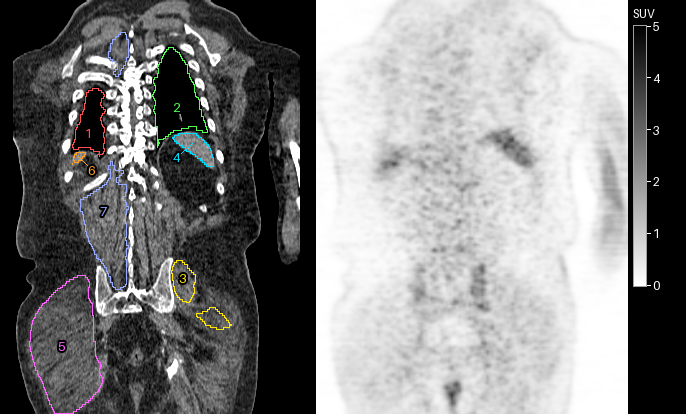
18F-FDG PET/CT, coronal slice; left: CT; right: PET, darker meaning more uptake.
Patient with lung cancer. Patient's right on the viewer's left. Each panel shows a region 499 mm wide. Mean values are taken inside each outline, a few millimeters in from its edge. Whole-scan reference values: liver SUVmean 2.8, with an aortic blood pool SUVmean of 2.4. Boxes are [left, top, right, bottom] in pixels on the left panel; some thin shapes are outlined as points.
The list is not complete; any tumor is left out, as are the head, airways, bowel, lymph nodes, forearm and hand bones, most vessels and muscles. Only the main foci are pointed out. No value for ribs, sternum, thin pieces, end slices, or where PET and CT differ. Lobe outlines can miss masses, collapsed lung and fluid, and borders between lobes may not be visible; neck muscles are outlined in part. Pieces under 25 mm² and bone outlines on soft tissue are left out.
The plane lies in the back part of the trunk.
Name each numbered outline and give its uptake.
1: lower lobe of the right lung, mean SUV 0.6, well below the liver
2: lower lobe of the left lung, mean SUV 0.7, well below the liver
3: left gluteus medius, mean SUV 0.9
4: spleen, mean SUV 2.6, similar to the liver
5: right gluteus maximus, mean SUV 0.7
6: liver
7: right paraspinal muscles, mean SUV 0.9
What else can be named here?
Left paraspinal muscles: [135, 187, 172, 287] and [134, 28, 154, 61]; mean SUV 1.0
Left gluteus maximus: [194, 294, 240, 409] and [206, 288, 213, 291]; mean SUV 0.8
Left iliac bone: [153, 257, 172, 312]; mean SUV 2.0
Left ischium: [167, 358, 180, 377]
Right iliac bone: [94, 266, 109, 312]; mean SUV 1.7
Sacrum: [101, 279, 161, 316]; mean SUV 1.2
Left humerus: [289, 140, 299, 164]; mean SUV 1.1
Left scapula: outline 185,24 193,32 202,37 208,52 217,52 219,59 215,65 211,65 207,52 200,44 199,37 193,33 186,33; mean SUV 1.4
Right scapula: outline 78,47 79,51 73,60 72,72 70,76 63,76 63,67 67,65; mean SUV 1.1
Vertebrae (parts of 15 levels): [129, 30, 132, 36] and [129, 45, 132, 51] and [145, 49, 151, 57] and [127, 56, 135, 66] and [108, 62, 115, 68] and [124, 62, 149, 80] and [110, 79, 143, 95] and [134, 90, 142, 102] and [115, 94, 128, 110] and [117, 107, 128, 126] and [136, 107, 142, 119] and [135, 122, 147, 139] and [113, 126, 130, 143] and [115, 140, 146, 164] and [140, 157, 146, 169] and [119, 159, 123, 168] and [127, 167, 140, 183] and [141, 178, 145, 188] and [154, 182, 157, 186] and [129, 187, 134, 199] and [157, 204, 160, 207] and [129, 206, 132, 222] and [129, 227, 132, 244] and [127, 247, 131, 261] and [129, 264, 132, 276]; mean SUV 1.1
Right ribs: [90, 56, 109, 66] and [77, 73, 112, 83] and [72, 90, 81, 102] and [106, 90, 115, 98] and [107, 107, 117, 115] and [69, 111, 76, 125] and [107, 122, 116, 132] and [63, 140, 68, 153] and [108, 146, 115, 153] and [65, 170, 71, 181] and outline 101,174 105,175 99,183 94,184 90,188 84,188 85,185 95,180
Left ribs: [152, 45, 163, 55] and [180, 45, 193, 55] and [149, 60, 156, 70] and [188, 60, 198, 72] and [145, 75, 151, 83] and [195, 79, 203, 91] and [143, 88, 150, 98] and [200, 97, 207, 110] and [143, 103, 150, 115] and [208, 120, 213, 132] and [144, 122, 156, 134] and [148, 142, 153, 149] and [216, 150, 222, 162] and [151, 167, 156, 173] and [218, 184, 222, 192] and [200, 204, 205, 211]